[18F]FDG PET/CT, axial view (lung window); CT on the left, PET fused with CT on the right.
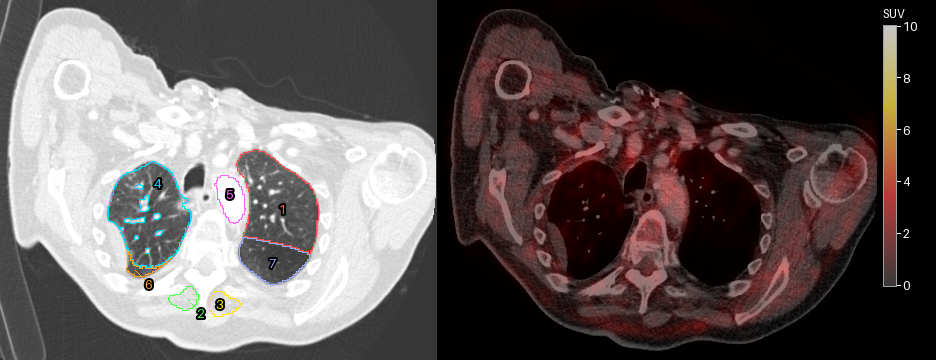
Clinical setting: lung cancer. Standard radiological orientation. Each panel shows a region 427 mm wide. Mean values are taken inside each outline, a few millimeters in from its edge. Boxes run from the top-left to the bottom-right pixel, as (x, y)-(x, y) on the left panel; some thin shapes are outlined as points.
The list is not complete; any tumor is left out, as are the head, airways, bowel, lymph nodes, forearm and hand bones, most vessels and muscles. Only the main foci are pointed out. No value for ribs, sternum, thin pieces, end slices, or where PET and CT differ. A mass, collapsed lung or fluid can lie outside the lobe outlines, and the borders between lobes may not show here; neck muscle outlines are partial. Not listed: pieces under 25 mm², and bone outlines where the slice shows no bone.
Thoracic level.
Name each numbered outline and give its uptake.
1: left upper lobe, SUVmean about 0.5
2: right deep back muscles, SUVmean about 0.8
3: left deep back muscles, SUVmean about 0.6
4: right upper lobe, SUVmean about 0.7
5: aorta, SUVmean about 2.0
6: right lower lobe
7: left lower lobe, SUVmean about 0.1
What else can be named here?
Left clavicle: (280, 123)-(315, 137)
Right clavicle: (157, 106)-(189, 123)
Left humerus: (368, 144)-(425, 202); SUVmean about 1.1
Right humerus: (54, 60)-(90, 99); SUVmean about 0.8
Left scapula: outline (344, 255) (348, 274) (341, 290) (317, 313) (297, 323) (295, 314) (309, 310) (323, 295) and (362, 179)-(381, 207) and (347, 147)-(365, 161); SUVmean about 1.2
Right scapula: outline (62, 168) (62, 195) (71, 225) (80, 237) (79, 242) (70, 234) (60, 206) (48, 189) (49, 172); SUVmean about 1.4
Vertebrae (parts of four levels): (206, 211)-(221, 216) and (189, 214)-(227, 247) and outline (193, 244) (196, 248) (199, 244) (200, 248) (218, 251) (225, 257) (221, 268) (224, 279) (208, 291) (201, 313) (200, 289) (185, 276) (186, 271) (195, 269) (202, 277) (208, 277) (219, 268) (205, 250) (193, 264) and (169, 285)-(182, 293) and (226, 286)-(233, 293); SUVmean about 1.7
Right ribs: (134, 143)-(159, 156) and (102, 171)-(119, 183) and (94, 204)-(102, 217) and (94, 229)-(104, 243) and (97, 251)-(110, 265) and (106, 274)-(127, 291) and (141, 277)-(168, 295)
Left ribs: (274, 154)-(299, 171) and (313, 184)-(327, 197) and (320, 214)-(330, 228) and (319, 235)-(329, 251) and (306, 260)-(319, 273) and (286, 281)-(307, 296)